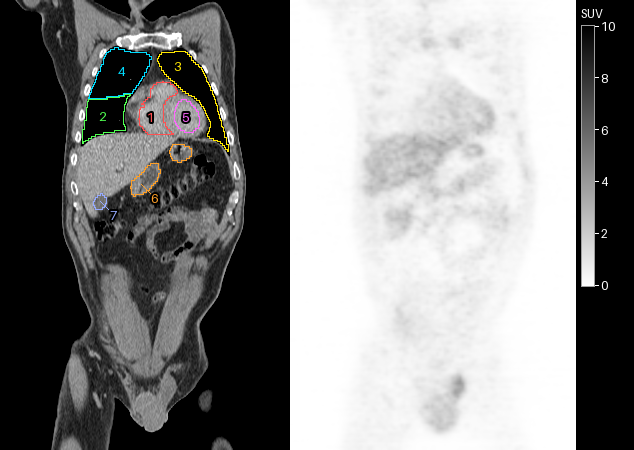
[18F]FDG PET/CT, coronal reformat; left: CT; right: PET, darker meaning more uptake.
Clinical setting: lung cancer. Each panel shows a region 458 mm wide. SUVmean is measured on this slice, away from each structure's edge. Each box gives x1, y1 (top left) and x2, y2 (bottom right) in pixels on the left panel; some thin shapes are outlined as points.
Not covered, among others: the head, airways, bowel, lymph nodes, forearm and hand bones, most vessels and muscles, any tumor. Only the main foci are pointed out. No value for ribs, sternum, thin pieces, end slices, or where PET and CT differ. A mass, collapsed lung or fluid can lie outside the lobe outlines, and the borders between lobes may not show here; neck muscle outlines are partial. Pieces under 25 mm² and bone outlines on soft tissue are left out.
The plane lies in the front part of the trunk.
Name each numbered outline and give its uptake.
1: right ventricle, mean SUV 1.5, below the liver
2: middle lobe of the right lung, mean SUV 0.6, well below the liver
3: upper lobe of the left lung, mean SUV 0.4, well below the liver
4: upper lobe of the right lung, mean SUV 0.4, well below the liver
5: left ventricle, mean SUV 1.8, below the liver
6: stomach with its contents, mean SUV 1.6, below the liver
7: gallbladder, mean SUV 1.0, below the liver
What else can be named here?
Liver: x1=76 y1=133 x2=175 y2=216; mean SUV 2.3
Heart muscle: x1=164 y1=94 x2=205 y2=138; mean SUV 1.7, below the liver
Right atrium: x1=127 y1=90 x2=140 y2=117; mean SUV 1.1, below the liver
Portal or splenic vein: x1=119 y1=163 x2=122 y2=168
Sternum: x1=130 y1=32 x2=170 y2=48
Right ribs: x1=117 y1=37 x2=119 y2=44 and x1=100 y1=51 x2=105 y2=57 and x1=92 y1=67 x2=96 y2=76 and x1=84 y1=84 x2=89 y2=95 and x1=79 y1=111 x2=83 y2=119 and x1=75 y1=133 x2=80 y2=141 and x1=70 y1=154 x2=75 y2=164 and x1=70 y1=182 x2=76 y2=192
Left ribs: x1=189 y1=51 x2=195 y2=59 and x1=202 y1=66 x2=207 y2=72 and x1=211 y1=82 x2=217 y2=95 and x1=220 y1=109 x2=224 y2=119 and x1=227 y1=131 x2=232 y2=143 and x1=233 y1=163 x2=239 y2=177 and x1=235 y1=191 x2=237 y2=196